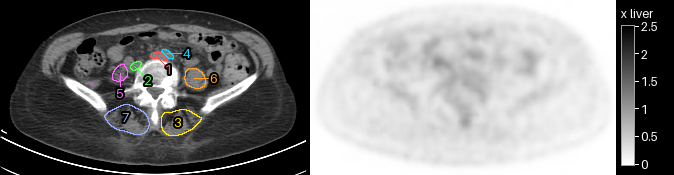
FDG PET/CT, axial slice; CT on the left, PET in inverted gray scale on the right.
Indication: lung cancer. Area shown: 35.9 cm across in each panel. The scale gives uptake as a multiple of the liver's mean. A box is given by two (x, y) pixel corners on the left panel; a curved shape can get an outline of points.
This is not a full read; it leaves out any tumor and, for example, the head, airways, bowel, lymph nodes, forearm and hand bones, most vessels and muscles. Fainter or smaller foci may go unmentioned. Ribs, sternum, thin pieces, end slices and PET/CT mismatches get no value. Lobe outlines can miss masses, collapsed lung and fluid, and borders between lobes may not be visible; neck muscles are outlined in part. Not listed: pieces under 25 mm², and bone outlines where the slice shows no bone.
Level of the iliac crests.
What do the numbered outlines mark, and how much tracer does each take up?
1: left common iliac vein
2: right common iliac vein
3: left deep back muscles, mean uptake 0.3 times the liver's
4: left common iliac artery
5: right psoas, mean uptake 0.4 times the liver's
6: left psoas, mean uptake 0.3 times the liver's
7: right deep back muscles, mean uptake 0.4 times the liver's
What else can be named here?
Right common iliac artery: (125, 56)-(133, 64)
Left ilium: outline (253, 75) (256, 77) (246, 89) (208, 112) (202, 110) (209, 98) (231, 89)
Right ilium: outline (66, 79) (75, 81) (97, 94) (105, 108) (97, 109) (71, 89) (66, 84)
Vertebrae (parts of two levels): (120, 60)-(185, 106) and (140, 98)-(149, 104) and (161, 98)-(171, 107) and (151, 112)-(157, 123); mean uptake 0.7 times the liver's